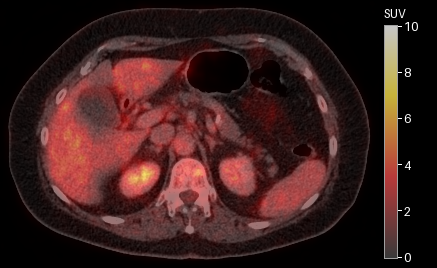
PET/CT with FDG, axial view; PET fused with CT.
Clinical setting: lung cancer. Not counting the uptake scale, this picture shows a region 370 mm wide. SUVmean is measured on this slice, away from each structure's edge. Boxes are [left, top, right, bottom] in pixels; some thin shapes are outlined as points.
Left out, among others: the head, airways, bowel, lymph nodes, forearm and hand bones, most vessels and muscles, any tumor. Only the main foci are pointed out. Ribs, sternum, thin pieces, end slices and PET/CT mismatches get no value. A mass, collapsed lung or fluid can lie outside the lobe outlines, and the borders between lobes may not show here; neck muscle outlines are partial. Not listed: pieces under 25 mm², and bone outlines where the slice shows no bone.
The slice passes through the abdomen.
Left adrenal gland at [206, 135, 221, 151]. Right adrenal gland: [149, 145, 161, 153]. The gallbladder is at [79, 88, 120, 127], SUVmean about 1.0. Left kidney [219, 155, 254, 194]: SUVmean about 3.0. Right kidney [121, 161, 158, 196]: SUVmean about 4.6. Liver [47, 57, 181, 205]: SUVmean about 3.1. The pancreas is at outline 179,92 194,92 217,101 240,133 251,138 252,147 242,147 222,136 218,128 221,117 200,100 182,102 and [255, 146, 277, 176], SUVmean about 1.3. Spleen, [258, 160, 325, 216], SUVmean about 2.5. Stomach [184, 48, 251, 96]: SUVmean about 0.3. Aorta [175, 135, 194, 154]: SUVmean about 2.7. The inferior vena cava is at [150, 125, 174, 144], SUVmean about 1.9. Portal and splenic vein [135, 111, 160, 128] and [207, 118, 215, 134]: SUVmean about 2.3. Left deep back muscles, [196, 211, 246, 241], SUVmean about 0.9. Right deep back muscles, [124, 211, 181, 237], SUVmean about 1.0. The vertebrae (parts of two levels) are at [167, 158, 209, 216] and [186, 223, 192, 233], SUVmean about 3.2. Right ribs: [81, 63, 89, 74] and [56, 89, 64, 104] and [41, 128, 48, 145] and [53, 186, 69, 202] and [156, 191, 166, 205] and [104, 217, 123, 222]. Left ribs: [304, 69, 311, 79] and [318, 97, 326, 111] and [330, 137, 335, 156] and [210, 189, 215, 198] and [301, 194, 317, 208] and [249, 223, 266, 228].
Increased uptake in or close to the right kidney lies at [133, 170, 149, 179]; peak SUV 6.8 in this picture.